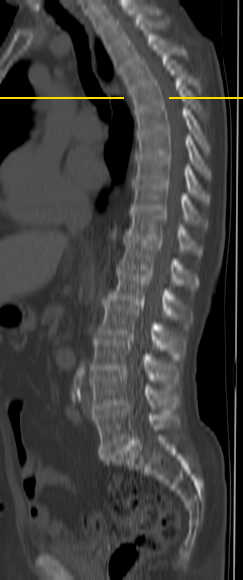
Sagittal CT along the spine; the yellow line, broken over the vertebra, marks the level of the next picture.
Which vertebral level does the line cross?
The slice is at T6.
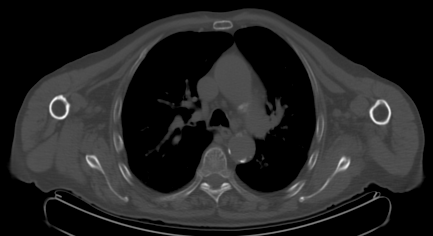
Axial CT, bone window.
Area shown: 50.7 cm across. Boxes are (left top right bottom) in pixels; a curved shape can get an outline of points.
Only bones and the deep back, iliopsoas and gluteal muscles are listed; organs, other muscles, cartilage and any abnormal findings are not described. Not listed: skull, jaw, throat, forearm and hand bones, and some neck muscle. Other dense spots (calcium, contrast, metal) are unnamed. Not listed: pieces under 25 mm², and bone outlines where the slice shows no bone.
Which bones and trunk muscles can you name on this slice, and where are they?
| Structure | Location |
|---|---|
| T6 | (201 147 228 177) and (200 185 230 201) |
| part of T7 | (221 183 228 186) and (202 183 209 186) |
| left rib 3 | (295 48 317 92) |
| left rib 4 | (316 118 323 140) |
| left rib 5 | (308 152 317 169) |
| left rib 6 | (287 181 304 197) |
| left rib 7 | (231 179 239 190) |
| right rib 3 | (130 43 152 72) |
| right rib 4 | (114 99 120 120) |
| right rib 5 | (114 135 122 152) |
| right rib 6 | (119 164 131 184) |
| right rib 7 | (164 174 201 198) |
| sternum | (213 20 232 29) |
| left humerus | (369 99 390 125) |
| right humerus | (49 94 69 119) |
| left scapula | outline 344,155 350,159 348,166 344,170 337,172 320,191 300,200 301,196 314,193 325,183 340,158 |
| right scapula | outline 87,154 94,154 97,157 111,186 121,196 125,196 126,200 120,198 111,190 104,174 100,170 88,164 86,160 |
| left paraspinal muscles | (221 193 249 210) |
| right paraspinal muscles | (181 193 211 209) |